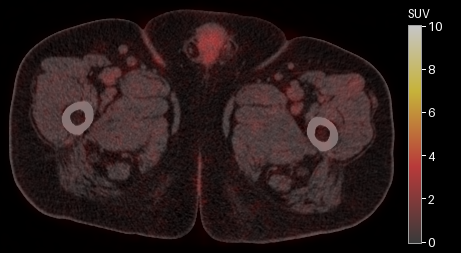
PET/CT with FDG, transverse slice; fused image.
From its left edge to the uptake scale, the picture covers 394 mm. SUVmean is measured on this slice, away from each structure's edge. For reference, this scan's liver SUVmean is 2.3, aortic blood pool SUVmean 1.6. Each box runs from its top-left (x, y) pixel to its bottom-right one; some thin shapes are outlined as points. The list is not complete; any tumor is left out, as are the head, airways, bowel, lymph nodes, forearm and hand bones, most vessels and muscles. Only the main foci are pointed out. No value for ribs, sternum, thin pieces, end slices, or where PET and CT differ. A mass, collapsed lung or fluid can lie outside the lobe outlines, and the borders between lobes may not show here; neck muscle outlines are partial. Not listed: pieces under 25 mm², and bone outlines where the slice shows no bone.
Level of the upper thighs, below the pelvic bones.
[{"structure": "left gluteus maximus", "location": "(298, 168) to (337, 209)", "uptake": "SUVmean about 0.4"}, {"structure": "right gluteus maximus", "location": "(62, 157) to (114, 198)", "uptake": "SUVmean about 0.4"}, {"structure": "left femur", "location": "(307, 117) to (337, 151)", "uptake": "SUVmean about 0.8"}, {"structure": "right femur", "location": "(62, 101) to (93, 134)", "uptake": "SUVmean about 0.6"}]